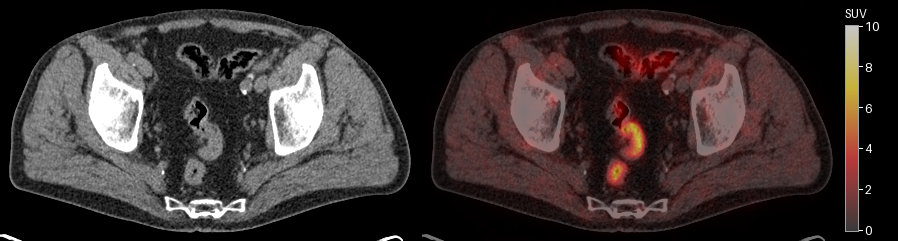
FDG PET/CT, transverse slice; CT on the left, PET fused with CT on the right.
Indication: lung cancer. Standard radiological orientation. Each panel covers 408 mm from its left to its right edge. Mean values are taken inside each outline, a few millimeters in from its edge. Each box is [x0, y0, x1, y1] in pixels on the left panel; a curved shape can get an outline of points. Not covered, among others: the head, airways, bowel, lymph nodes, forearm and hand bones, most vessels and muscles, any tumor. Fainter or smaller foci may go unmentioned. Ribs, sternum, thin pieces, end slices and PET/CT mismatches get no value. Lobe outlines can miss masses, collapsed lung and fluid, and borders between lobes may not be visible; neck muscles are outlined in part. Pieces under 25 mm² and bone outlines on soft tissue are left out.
Pelvis.
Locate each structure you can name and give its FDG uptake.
Anatomy and uptake:
Left external iliac artery: [240, 74, 253, 91] and [256, 60, 272, 71]
Right external iliac artery: [128, 52, 141, 64]
Left external iliac vein: [254, 74, 267, 91]
Right external iliac vein: [137, 59, 152, 76]
Left gluteus maximus: outline 383,143 389,145 393,159 392,173 384,181 323,185 297,193 264,212 251,212 251,202 265,186 283,174 326,157 352,154; mean SUV 0.8
Right gluteus maximus: outline 31,125 51,145 104,163 139,180 161,203 162,212 151,213 105,193 32,175 25,164; mean SUV 0.8
Left gluteus medius: [333, 65, 385, 153]; mean SUV 0.8
Right gluteus medius: [31, 62, 71, 145]; mean SUV 0.7
Left gluteus minimus: [316, 62, 344, 144]; mean SUV 1.1
Right gluteus minimus: outline 76,62 81,68 79,90 88,119 101,140 99,142 83,135 66,104 66,77 72,63; mean SUV 1.1
Left iliopsoas muscle: [269, 40, 321, 85]; mean SUV 1.2
Right iliopsoas muscle: [88, 43, 139, 85]; mean SUV 1.0
Left iliac bone and acetabulum: [269, 63, 322, 155]; mean SUV 0.8
Right iliac bone and acetabulum: [88, 63, 142, 151]; mean SUV 0.8
Sacrum: [165, 197, 244, 218]; mean SUV 0.7
There is also increased uptake at [199, 122, 220, 154] and [189, 164, 200, 181] (brightest of these: SUV up to 7.3 here), outside the named organs.